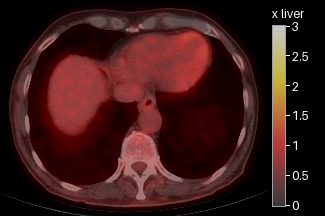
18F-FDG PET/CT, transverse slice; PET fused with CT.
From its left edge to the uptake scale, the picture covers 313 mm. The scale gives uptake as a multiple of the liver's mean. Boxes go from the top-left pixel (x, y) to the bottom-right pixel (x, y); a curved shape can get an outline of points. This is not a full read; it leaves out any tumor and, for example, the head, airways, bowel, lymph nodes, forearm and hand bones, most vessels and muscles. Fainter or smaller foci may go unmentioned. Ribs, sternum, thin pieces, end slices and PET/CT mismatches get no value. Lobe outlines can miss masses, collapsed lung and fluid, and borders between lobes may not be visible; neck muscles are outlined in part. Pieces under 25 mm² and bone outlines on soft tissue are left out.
Lower chest and upper abdomen.
The liver is at (49, 55) to (104, 130), here 0.8 times the whole liver's mean. The left lower lobe is at (156, 61) to (243, 177), mean uptake 0.3 times the liver's. Right lower lobe (28, 58) to (136, 183): mean uptake 0.3 times the liver's. The right middle lobe is at (40, 24) to (122, 58), mean uptake 0.2 times the liver's. Left upper lobe: (213, 38) to (232, 66). Myocardium at outline (189, 32) (198, 34) (206, 41) (209, 48) (208, 63) (200, 78) (190, 88) (171, 92) (161, 85) (158, 75) (172, 45). Right atrium at (115, 65) to (138, 84). Left ventricle, (174, 38) to (204, 80), mean uptake 0.9 times the liver's. The right ventricle is at (124, 34) to (182, 80), mean uptake 0.7 times the liver's. The aorta is at (139, 108) to (161, 132), mean uptake 0.7 times the liver's. Inferior vena cava (114, 83) to (141, 101): mean uptake 0.7 times the liver's. Left deep back muscles, (145, 179) to (187, 196), mean uptake 0.4 times the liver's. Right deep back muscles (95, 180) to (135, 196): mean uptake 0.3 times the liver's. Vertebrae (parts of two levels): (121, 132) to (156, 175) and (134, 175) to (148, 199). Right ribs at (39, 36) to (55, 50) and (24, 74) to (30, 93) and (25, 115) to (29, 132) and (32, 151) to (43, 169) and (106, 159) to (123, 182) and (61, 182) to (78, 190). Left ribs at (208, 29) to (217, 36) and (233, 54) to (243, 69) and (243, 90) to (247, 106) and (238, 128) to (245, 145) and (155, 158) to (182, 181) and (205, 167) to (225, 183).